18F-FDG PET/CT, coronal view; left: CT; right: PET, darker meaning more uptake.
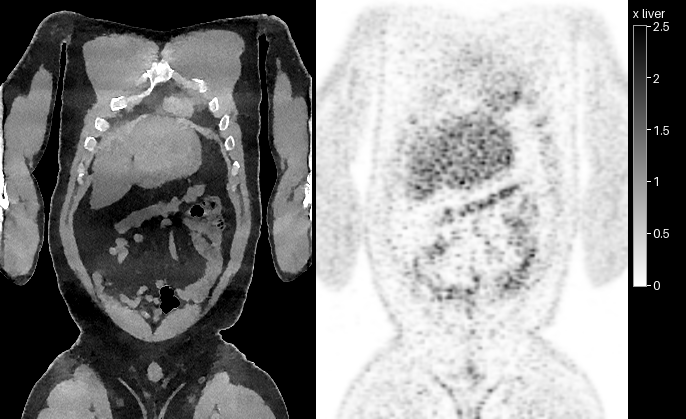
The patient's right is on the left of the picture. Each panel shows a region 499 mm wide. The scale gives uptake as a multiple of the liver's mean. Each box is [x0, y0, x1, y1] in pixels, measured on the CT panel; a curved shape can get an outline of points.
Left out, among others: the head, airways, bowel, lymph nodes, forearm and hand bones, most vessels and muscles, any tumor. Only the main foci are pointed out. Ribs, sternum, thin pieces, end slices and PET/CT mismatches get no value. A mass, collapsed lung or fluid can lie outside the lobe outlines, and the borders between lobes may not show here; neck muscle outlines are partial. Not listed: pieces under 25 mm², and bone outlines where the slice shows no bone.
The plane lies in the front part of the trunk.
Liver [89, 115, 201, 208]: here 1.0 times the whole liver's mean. Right ventricle: [165, 95, 194, 114]. Left humerus: [307, 173, 311, 183]. Sternum: [147, 59, 170, 90]. The right ribs are at [96, 118, 100, 129] and [84, 138, 90, 145]. Left ribs at [209, 99, 217, 110] and [219, 116, 228, 129] and [225, 136, 234, 149].